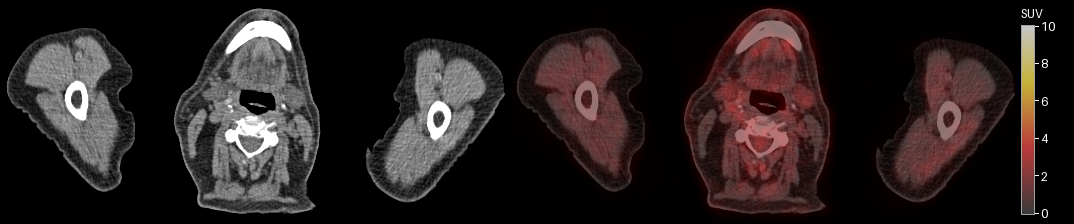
[18F]FDG PET/CT, axial slice; CT on the left, PET fused with CT on the right.
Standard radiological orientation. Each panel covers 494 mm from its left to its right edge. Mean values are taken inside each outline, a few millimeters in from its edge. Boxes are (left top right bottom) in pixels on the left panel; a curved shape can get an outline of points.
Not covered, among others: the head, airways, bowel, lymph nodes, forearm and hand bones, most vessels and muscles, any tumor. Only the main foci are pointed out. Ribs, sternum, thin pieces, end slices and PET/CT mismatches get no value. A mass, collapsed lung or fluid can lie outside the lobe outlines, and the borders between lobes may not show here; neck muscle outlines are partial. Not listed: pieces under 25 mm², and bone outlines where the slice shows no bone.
Level of the middle cervical spine.
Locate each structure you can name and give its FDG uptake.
Left humerus (427 101 450 140): mean SUV 1.0. Right humerus, (65 80 87 120), mean SUV 1.1. The cervical vertebrae (parts of two levels) are at (246 116 256 119) and (226 119 277 156).